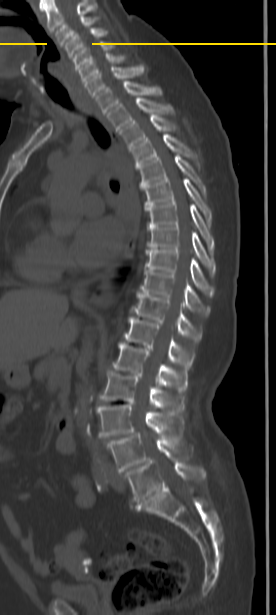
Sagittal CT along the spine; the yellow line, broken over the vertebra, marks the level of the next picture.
The line crosses the C4 vertebral body.
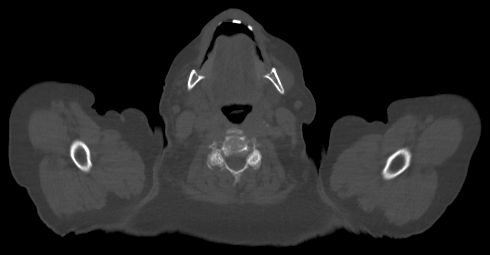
CT, axial slice, bone window.
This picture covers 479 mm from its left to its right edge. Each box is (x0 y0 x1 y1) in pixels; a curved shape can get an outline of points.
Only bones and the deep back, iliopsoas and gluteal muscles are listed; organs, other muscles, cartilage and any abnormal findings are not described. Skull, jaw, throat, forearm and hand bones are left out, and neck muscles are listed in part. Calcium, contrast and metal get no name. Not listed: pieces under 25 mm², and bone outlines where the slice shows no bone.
Part of C3: (227 128 241 133). C4 vertebra: (210 136 259 167). Part of C5: (225 165 246 180) and (208 153 219 166). Left humerus at (382 147 411 180). Right humerus at (69 139 91 172).